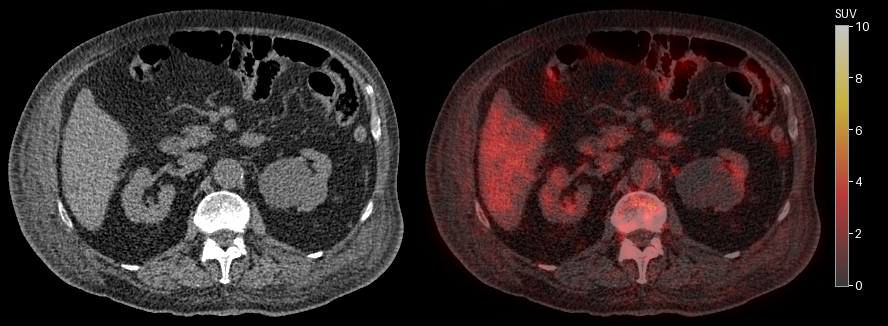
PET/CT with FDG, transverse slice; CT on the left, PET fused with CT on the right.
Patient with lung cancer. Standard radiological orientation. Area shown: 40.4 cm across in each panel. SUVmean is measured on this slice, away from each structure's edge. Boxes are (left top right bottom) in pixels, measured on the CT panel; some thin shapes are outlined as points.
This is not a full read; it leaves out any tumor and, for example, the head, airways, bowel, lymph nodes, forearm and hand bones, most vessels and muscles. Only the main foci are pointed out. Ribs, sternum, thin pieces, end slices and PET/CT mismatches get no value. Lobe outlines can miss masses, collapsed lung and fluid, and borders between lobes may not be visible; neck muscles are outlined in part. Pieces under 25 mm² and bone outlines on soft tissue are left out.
The slice passes through the abdomen.
Outlined structures:
Left kidney: (279 148 330 210)
Right kidney: (122 166 175 222); SUVmean about 1.8
Liver: (62 89 127 230); SUVmean about 2.5
Pancreas: (185 125 213 145); SUVmean about 1.6
Aorta: (213 159 242 187); SUVmean about 1.7
Inferior vena cava: (180 152 205 167); SUVmean about 1.4
Left deep back muscles: (233 248 304 290); SUVmean about 0.7
Right deep back muscles: (145 257 218 287); SUVmean about 0.6
Left psoas: (253 206 262 232)
Right psoas: (186 217 193 238)
Vertebrae (parts of two levels): (194 191 248 233) and (234 236 247 255) and (202 237 215 261) and (209 246 239 282); SUVmean about 2.7
Right ribs: (59 202 71 225) and (122 265 138 269)
Left ribs: (373 125 379 139) and (362 202 372 219) and (308 251 322 257)